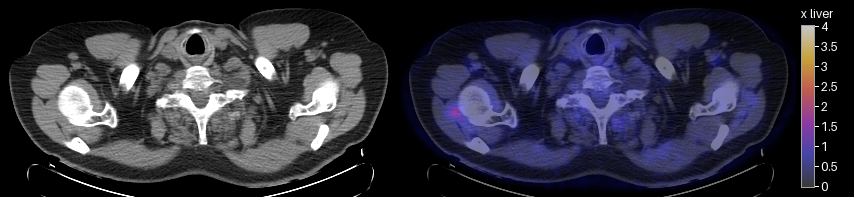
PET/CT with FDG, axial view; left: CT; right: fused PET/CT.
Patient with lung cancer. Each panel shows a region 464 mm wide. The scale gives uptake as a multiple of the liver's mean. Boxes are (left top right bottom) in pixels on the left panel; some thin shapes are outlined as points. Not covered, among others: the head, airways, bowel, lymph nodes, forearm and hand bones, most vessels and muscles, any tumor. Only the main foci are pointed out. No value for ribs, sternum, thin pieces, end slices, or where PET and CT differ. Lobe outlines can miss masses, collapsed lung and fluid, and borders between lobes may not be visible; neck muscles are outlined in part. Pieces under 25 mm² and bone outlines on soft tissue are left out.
Lower neck and top of the chest.
Left thyroid lobe at (207 40 214 63). The right thyroid lobe is at (176 43 184 61). The left deep back muscles are at (208 110 234 141), mean uptake 0.6 times the liver's. Right deep back muscles (167 109 194 139): mean uptake 0.5 times the liver's. The left clavicle is at (257 58 273 78). Right clavicle at (121 65 137 88). Left humerus: (314 78 338 99). The right humerus is at (58 85 92 122), mean uptake 0.4 times the liver's. Left scapula (290 94 336 117) and (312 124 328 148): mean uptake 0.4 times the liver's. Right scapula (73 104 116 126) and (66 138 88 152): mean uptake 0.4 times the liver's. Vertebrae (parts of three levels) (187 66 204 73) and (182 71 215 89) and outline 226,92 234,99 207,118 205,143 199,142 198,123 186,107 163,106 165,95 181,93 196,108 202,109 208,104 212,94: mean uptake 0.6 times the liver's. Right rib at (157 98 164 105). Left rib: (229 90 245 98).
There is a focus of increased uptake in the right arm or shoulder (peak uptake 1.6 times the liver's mean), at (52 109 58 114).